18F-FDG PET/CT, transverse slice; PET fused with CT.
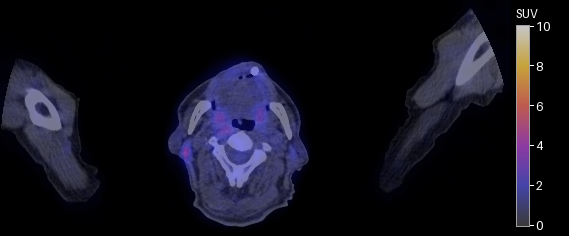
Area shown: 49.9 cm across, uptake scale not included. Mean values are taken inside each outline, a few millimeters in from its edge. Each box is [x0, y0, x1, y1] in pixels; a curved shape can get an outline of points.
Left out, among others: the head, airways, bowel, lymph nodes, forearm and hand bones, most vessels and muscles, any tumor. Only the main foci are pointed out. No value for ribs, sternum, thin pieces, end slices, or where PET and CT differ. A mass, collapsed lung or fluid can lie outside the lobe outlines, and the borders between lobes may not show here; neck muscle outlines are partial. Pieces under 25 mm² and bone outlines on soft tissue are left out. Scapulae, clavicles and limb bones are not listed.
Level of the upper cervical spine.
Structures:
- Cervical vertebra: [228, 131, 251, 149] and outline 211,138 216,138 216,143 222,145 223,153 234,165 247,164 255,150 262,151 265,158 248,173 240,186 237,186 236,178 232,186 226,170 215,157 215,147 209,143 and [263, 142, 270, 150]; SUVmean about 1.7
A focus of increased uptake lies at the level of the upper neck, far right of the midline, at [183, 146, 189, 159]; peak SUV 3.7 in this picture. Focal uptake at the level of the upper neck, right of the midline, in front of the spine, at [216, 113, 224, 122]: peak SUV 2.9 in this picture. There is a focus of increased uptake at the level of the upper neck, right of the midline, next to the spine (peak SUV 2.9 in this picture), at [219, 125, 230, 133]. A focus of increased uptake lies at the level of the upper neck, left of the midline, in front of the spine, at [257, 109, 262, 121]; peak SUV 2.8 in this picture.